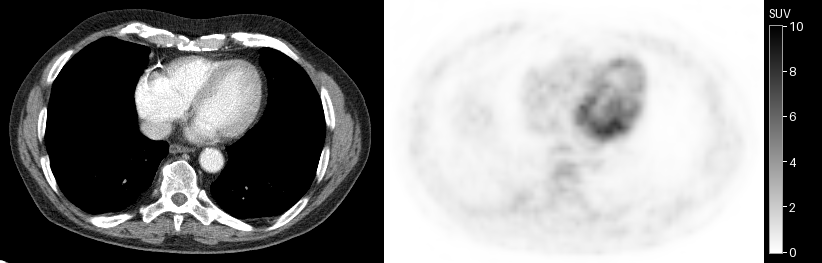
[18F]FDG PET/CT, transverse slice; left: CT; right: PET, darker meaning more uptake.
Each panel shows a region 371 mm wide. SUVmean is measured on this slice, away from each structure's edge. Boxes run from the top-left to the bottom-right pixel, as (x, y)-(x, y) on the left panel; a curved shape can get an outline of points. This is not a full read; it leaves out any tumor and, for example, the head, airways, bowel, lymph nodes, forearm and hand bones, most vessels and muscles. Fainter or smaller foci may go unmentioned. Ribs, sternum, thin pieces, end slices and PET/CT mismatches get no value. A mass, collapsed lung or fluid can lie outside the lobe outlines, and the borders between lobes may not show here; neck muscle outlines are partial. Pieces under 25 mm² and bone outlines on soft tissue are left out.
Thoracic level.
| Structure | Location | Uptake |
|---|---|---|
| left lower lobe | (211, 103)-(324, 219) | SUVmean 0.3 |
| right lower lobe | (45, 90)-(167, 212) | SUVmean 0.6 |
| right middle lobe | (49, 38)-(149, 103) | SUVmean 0.3 |
| left upper lobe | (260, 47)-(321, 111) | SUVmean 0.3 |
| myocardium | outline (234, 58) (252, 61) (261, 70) (264, 99) (249, 128) (235, 137) (222, 137) (219, 133) (238, 126) (253, 108) (257, 81) (251, 69) (244, 65) (226, 69) (215, 91) (198, 107) (196, 114) (191, 109) (191, 101) (211, 72) | SUVmean 3.4 |
| left atrium | (186, 116)-(216, 140) | SUVmean 4.0 |
| right atrium | (134, 73)-(187, 134) | SUVmean 1.4 |
| left ventricle | (196, 66)-(256, 132) | SUVmean 3.9 |
| right ventricle | (160, 56)-(227, 103) | SUVmean 1.5 |
| aorta | (199, 149)-(224, 172) | SUVmean 1.3 |
| inferior vena cava | (140, 121)-(170, 139) | - |
| left deep back muscles | (183, 218)-(229, 240) | SUVmean 0.9 |
| right deep back muscles | (128, 215)-(173, 237) | SUVmean 0.8 |
| sternum | (181, 39)-(202, 50) | - |
| vertebrae (parts of two levels) | (143, 161)-(212, 223) and (174, 215)-(182, 229) | SUVmean 1.9 |
| right ribs | (48, 52)-(72, 82) and (39, 109)-(45, 140) and (42, 156)-(56, 192) and (93, 215)-(132, 226) | - |
| left ribs | outline (254, 35) (269, 36) (279, 41) (296, 56) (296, 59) (273, 46) (262, 45) (259, 38) and (322, 89)-(333, 128) and (317, 149)-(329, 182) and (198, 191)-(207, 202) and (268, 200)-(306, 229) and outline (209, 204) (250, 228) (240, 229) (220, 222) (213, 217) (206, 206) | - |